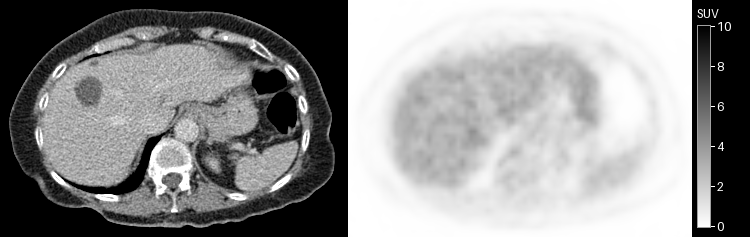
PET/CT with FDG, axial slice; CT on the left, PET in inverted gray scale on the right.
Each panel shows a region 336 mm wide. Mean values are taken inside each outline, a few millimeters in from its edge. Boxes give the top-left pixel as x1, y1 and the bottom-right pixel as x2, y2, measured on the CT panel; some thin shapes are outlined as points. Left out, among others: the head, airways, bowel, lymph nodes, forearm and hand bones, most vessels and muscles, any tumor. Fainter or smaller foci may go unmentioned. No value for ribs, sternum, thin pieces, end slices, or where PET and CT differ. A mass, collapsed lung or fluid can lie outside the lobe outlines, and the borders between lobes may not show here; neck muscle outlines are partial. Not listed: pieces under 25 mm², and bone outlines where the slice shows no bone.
Lower chest and upper abdomen.
Structures:
Left kidney: x1=205 y1=155 x2=220 y2=171
Liver: x1=42 y1=43 x2=249 y2=185; SUVmean 2.8
Right lower lobe: outline 156,137 158,141 149,152 143,176 132,190 112,193 84,188 112,189 134,176 141,164 145,146
Spleen: x1=235 y1=140 x2=297 y2=191; SUVmean 1.9
Stomach: x1=192 y1=89 x2=257 y2=141; SUVmean 2.4
Aorta: x1=175 y1=119 x2=198 y2=141; SUVmean 2.0
Inferior vena cava: x1=139 y1=114 x2=166 y2=133; SUVmean 2.1
Portal and splenic vein: x1=232 y1=142 x2=257 y2=153
Left deep back muscles: x1=181 y1=188 x2=228 y2=210; SUVmean 0.9
Right deep back muscles: x1=121 y1=191 x2=169 y2=211; SUVmean 0.9
Vertebra: x1=149 y1=140 x2=192 y2=196
Right ribs: x1=87 y1=48 x2=96 y2=53 and x1=53 y1=63 x2=66 y2=76 and x1=39 y1=94 x2=47 y2=107 and x1=36 y1=128 x2=41 y2=145 and x1=52 y1=171 x2=67 y2=185 and x1=95 y1=194 x2=117 y2=199
Left ribs: x1=252 y1=42 x2=269 y2=58 and x1=286 y1=65 x2=297 y2=78 and x1=299 y1=95 x2=306 y2=111 and x1=302 y1=129 x2=309 y2=148 and x1=272 y1=174 x2=291 y2=190 and x1=230 y1=194 x2=246 y2=199